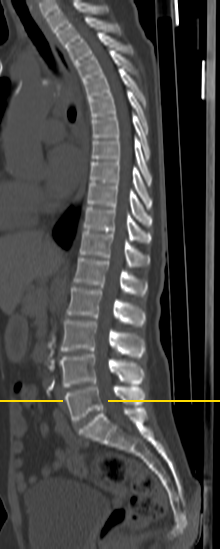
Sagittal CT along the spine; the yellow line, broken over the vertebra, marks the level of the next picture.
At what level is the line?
The line crosses the L5 vertebral body.
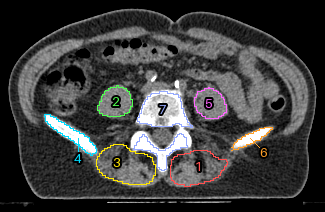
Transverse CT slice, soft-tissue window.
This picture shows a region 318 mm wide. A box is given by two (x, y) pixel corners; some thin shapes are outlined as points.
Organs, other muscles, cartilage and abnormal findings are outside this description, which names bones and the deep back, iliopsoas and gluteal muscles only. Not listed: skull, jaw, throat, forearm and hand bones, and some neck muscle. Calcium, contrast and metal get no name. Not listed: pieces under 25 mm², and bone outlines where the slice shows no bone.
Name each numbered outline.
1: left deep back muscles
2: right psoas
3: right deep back muscles
4: right ilium
5: left psoas
6: left ilium
7: L5 vertebra